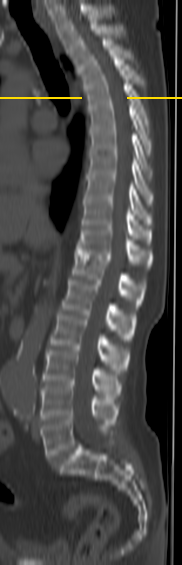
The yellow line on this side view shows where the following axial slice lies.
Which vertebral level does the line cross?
The line crosses the T5 vertebral body.
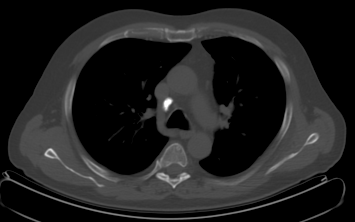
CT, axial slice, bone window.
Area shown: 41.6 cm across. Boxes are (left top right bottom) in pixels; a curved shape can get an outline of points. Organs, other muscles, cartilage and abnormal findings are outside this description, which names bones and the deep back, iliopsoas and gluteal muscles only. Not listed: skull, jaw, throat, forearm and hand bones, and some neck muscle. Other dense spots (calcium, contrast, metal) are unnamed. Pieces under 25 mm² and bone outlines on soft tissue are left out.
The T5 vertebra is at (160 143 186 167) and (156 173 189 187). The part of T6 is at (159 173 167 177). The left 3rd rib is at (238 35 262 47). Left 4th rib: (275 58 289 80). Left 5th rib: (279 107 291 140). The left 6th rib is at (221 175 249 184). Right 3rd rib: (99 37 114 47). Right 4th rib: (65 80 74 118). Right 5th rib: outline 82,157 104,170 110,177 117,181 109,180 94,172. Right 6th rib: (148 161 160 175). The sternum is at (166 28 194 41). Left scapula: outline 312,133 316,133 318,136 314,142 305,145 295,155 267,172 275,164 296,152. Right scapula at outline 49,148 53,149 69,168 82,175 92,177 102,186 87,177 71,171 56,158 47,157 44,153. Left deep back muscles: (178 181 206 196). Right deep back muscles: (142 180 169 195).